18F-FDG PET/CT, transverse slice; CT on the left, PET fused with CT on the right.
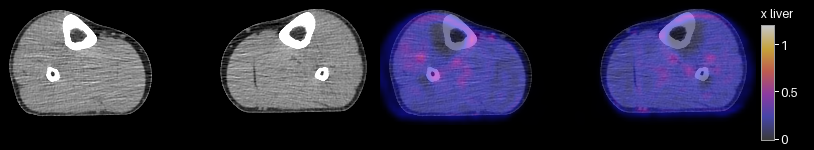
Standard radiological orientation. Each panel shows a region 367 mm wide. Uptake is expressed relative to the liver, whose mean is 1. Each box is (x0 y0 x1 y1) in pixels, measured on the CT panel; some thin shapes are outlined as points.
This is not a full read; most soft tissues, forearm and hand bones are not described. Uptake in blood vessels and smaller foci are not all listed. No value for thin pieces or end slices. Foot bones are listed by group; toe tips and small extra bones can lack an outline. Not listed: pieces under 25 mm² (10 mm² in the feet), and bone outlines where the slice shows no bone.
Lower legs.
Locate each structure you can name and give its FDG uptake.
The left fibula is at (315 67 328 80). Right fibula at (46 67 59 81). The left tibia is at (279 12 315 49), mean uptake 0.1 times the liver's. The right tibia is at (62 14 96 50), mean uptake 0.2 times the liver's.